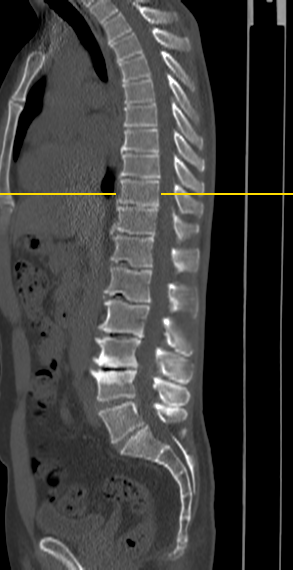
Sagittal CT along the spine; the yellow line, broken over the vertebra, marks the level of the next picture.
Level: T10.
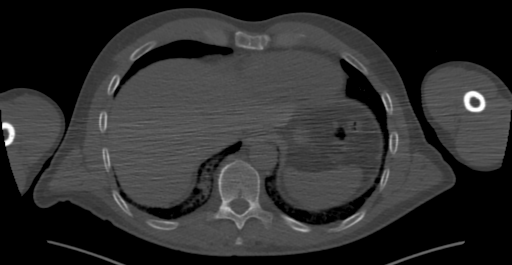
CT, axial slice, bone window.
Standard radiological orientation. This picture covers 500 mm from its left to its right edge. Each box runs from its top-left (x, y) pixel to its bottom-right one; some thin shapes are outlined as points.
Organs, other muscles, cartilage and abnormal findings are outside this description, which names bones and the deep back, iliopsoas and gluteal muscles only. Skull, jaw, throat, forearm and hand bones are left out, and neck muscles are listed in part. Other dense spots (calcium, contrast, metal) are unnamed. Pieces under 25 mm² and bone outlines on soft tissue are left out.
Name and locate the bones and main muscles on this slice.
On this slice:
- Part of T9: (237, 238) to (242, 243)
- T10 vertebra: (209, 161) to (271, 229)
- Left 5th rib: (341, 53) to (367, 72)
- Left 6th rib: (381, 92) to (391, 112)
- Left 7th rib: (389, 132) to (397, 152)
- Left 8th rib: (380, 169) to (388, 189)
- Left 9th rib: (329, 210) to (365, 231)
- Left 10th rib: (283, 216) to (310, 231)
- Right 5th rib: (131, 41) to (156, 60)
- Right 6th rib: (107, 75) to (119, 94)
- Right 7th rib: (100, 112) to (106, 131)
- Right 8th rib: (103, 147) to (110, 171)
- Right 9th rib: (112, 190) to (131, 215)
- Right 10th rib: (146, 219) to (177, 229)
- Sternum: (234, 32) to (264, 49)
- Left humerus: (463, 90) to (486, 112)
- Right humerus: (2, 121) to (15, 145)
- Left deep back muscles: (244, 221) to (299, 243)
- Right deep back muscles: (180, 218) to (234, 245)